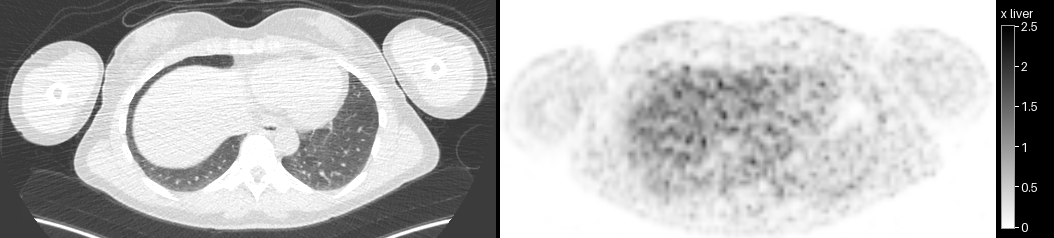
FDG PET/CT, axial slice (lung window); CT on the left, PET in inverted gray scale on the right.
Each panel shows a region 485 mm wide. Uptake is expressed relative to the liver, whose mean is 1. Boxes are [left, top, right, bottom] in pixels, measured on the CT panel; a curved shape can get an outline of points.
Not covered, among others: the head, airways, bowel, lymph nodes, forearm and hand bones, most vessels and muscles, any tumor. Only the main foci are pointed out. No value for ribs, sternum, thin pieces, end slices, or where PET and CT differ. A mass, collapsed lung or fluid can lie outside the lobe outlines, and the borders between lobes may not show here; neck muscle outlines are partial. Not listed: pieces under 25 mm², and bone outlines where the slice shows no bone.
Level of the lung bases and upper abdomen.
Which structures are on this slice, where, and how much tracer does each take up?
| Structure | Location | Uptake |
|---|---|---|
| liver | [136, 68, 244, 162] | mean uptake on this slice 1.0 times the whole liver's mean |
| lower lobe of the left lung | [282, 104, 379, 190] | about 0.3 x liver |
| lower lobe of the right lung | outline 143,85 150,87 139,100 133,117 133,133 142,153 156,163 188,165 210,153 226,137 244,136 238,155 222,175 195,192 174,192 145,175 133,158 127,139 128,107 | about 0.6 x liver |
| middle lobe of the right lung | outline 213,54 231,54 233,63 227,70 205,66 177,67 152,86 143,84 163,68 186,57 | - |
| upper lobe of the left lung | [345, 74, 376, 104] | - |
| heart muscle | [288, 62, 341, 124] | about 0.6 x liver |
| left ventricle | [308, 68, 337, 102] | about 0.6 x liver |
| right ventricle | [250, 58, 312, 102] | about 0.8 x liver |
| aorta | [275, 130, 299, 155] | about 0.8 x liver |
| IVC | [225, 114, 251, 133] | about 0.8 x liver |
| left paraspinal muscles | [261, 189, 314, 213] | about 0.2 x liver |
| right paraspinal muscles | [202, 188, 252, 211] | about 0.3 x liver |
| left humerus | [425, 57, 446, 79] | about 0.2 x liver |
| right humerus | [46, 82, 67, 104] | about 0.2 x liver |
| sternum | [240, 48, 250, 53] | - |
| vertebrae (parts of two levels) | [228, 135, 287, 191] and [250, 185, 264, 199] | about 0.8 x liver |
| right ribs | [141, 63, 163, 81] and [125, 88, 133, 102] and [119, 114, 124, 131] and [122, 143, 130, 161] and outline 235,162 238,162 239,169 225,187 204,191 204,188 222,176 and [142, 179, 175, 199] | - |
| left ribs | [336, 60, 360, 74] and [368, 85, 380, 99] and [379, 109, 384, 125] and [372, 137, 378, 154] and outline 278,163 292,177 310,188 310,191 288,186 276,172 and [336, 172, 366, 196] | - |